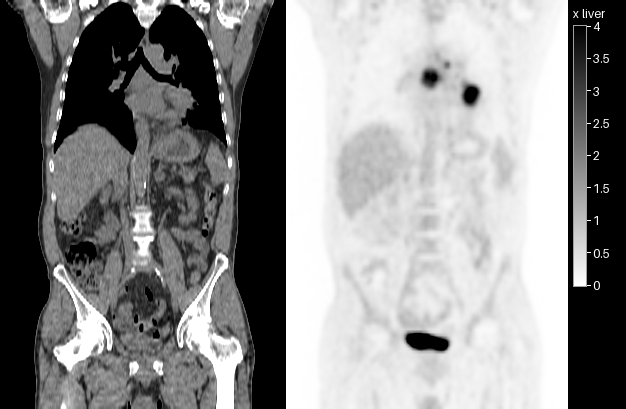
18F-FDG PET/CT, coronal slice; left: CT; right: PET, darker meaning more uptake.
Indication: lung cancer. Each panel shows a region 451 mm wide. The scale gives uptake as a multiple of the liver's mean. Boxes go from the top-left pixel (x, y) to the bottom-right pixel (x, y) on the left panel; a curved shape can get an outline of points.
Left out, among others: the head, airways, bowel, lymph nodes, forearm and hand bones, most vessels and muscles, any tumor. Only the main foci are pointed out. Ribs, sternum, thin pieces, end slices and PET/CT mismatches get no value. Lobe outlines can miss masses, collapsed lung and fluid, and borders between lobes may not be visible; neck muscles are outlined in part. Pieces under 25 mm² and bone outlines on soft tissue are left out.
The plane lies in the middle of the trunk.
On this slice:
Left adrenal gland: (154, 162) to (164, 183)
Urinary bladder: (121, 334) to (162, 352); peak above 4 times the liver's mean, the top of the scale
Left kidney: (179, 190) to (197, 224)
Liver: (54, 125) to (122, 221) and (127, 153) to (129, 158); here 1.0 times the whole liver's mean
Left lower lobe: (184, 100) to (226, 143); mean uptake 0.3 times the liver's
Right lower lobe: (54, 91) to (135, 152); mean uptake 0.3 times the liver's
Right middle lobe: (66, 81) to (110, 93)
Left upper lobe: (149, 6) to (217, 99); mean uptake 0.2 times the liver's
Right upper lobe: (67, 3) to (143, 83); mean uptake 0.2 times the liver's
Pancreas: (179, 169) to (196, 180)
Spleen: (204, 144) to (226, 183); mean uptake 0.9 times the liver's
Stomach: (154, 131) to (200, 161); mean uptake 0.6 times the liver's
Myocardium: (165, 112) to (178, 121)
Left atrium: (129, 87) to (162, 111); mean uptake 0.8 times the liver's
Aorta: (133, 125) to (149, 193) and (149, 44) to (162, 58); mean uptake 0.9 times the liver's
Left iliac artery: (150, 259) to (162, 277)
Right iliac artery: (119, 269) to (135, 286)
Left iliac vein: (139, 265) to (152, 271) and (171, 297) to (177, 311)
Right common iliac vein: (124, 256) to (132, 277)
Right iliac vein: (111, 297) to (116, 308)
Inferior vena cava: (113, 150) to (128, 199) and (120, 203) to (133, 246); mean uptake 0.8 times the liver's
Pulmonary artery: (157, 62) to (170, 74) and (117, 78) to (122, 83)
Left gluteus medius: (220, 272) to (241, 330); mean uptake 0.3 times the liver's
Right gluteus medius: (42, 290) to (61, 339); mean uptake 0.3 times the liver's
Left gluteus minimus: (211, 281) to (226, 333); mean uptake 0.3 times the liver's
Right gluteus minimus: (60, 284) to (74, 336); mean uptake 0.4 times the liver's
Left iliopsoas: outline (160, 231) (165, 231) (172, 240) (173, 246) (176, 247) (186, 290) (194, 287) (195, 284) (201, 284) (209, 274) (211, 265) (213, 265) (211, 277) (208, 278) (203, 289) (197, 293) (195, 299) (192, 300) (187, 308) (180, 308) (166, 283) (166, 278) (163, 274) and (207, 365) to (211, 371); mean uptake 0.3 times the liver's
Right iliopsoas: outline (113, 250) (118, 250) (121, 262) (118, 286) (115, 296) (100, 314) (89, 302) (86, 302) (81, 293) (78, 292) (77, 287) (80, 287) (85, 293) (93, 293) (94, 297) (97, 296) (97, 293) (100, 292) (100, 284) (108, 256) (111, 255) and (74, 365) to (83, 374); mean uptake 0.4 times the liver's
Left ilium and acetabulum: outline (216, 256) (225, 256) (228, 264) (214, 281) (210, 293) (208, 303) (210, 321) (208, 327) (204, 327) (203, 324) (196, 324) (192, 330) (185, 330) (182, 334) (182, 346) (178, 346) (177, 328) (179, 327) (179, 322) (212, 277); mean uptake 0.6 times the liver's
Left inferior pubic (ischiopubic) ramus: (153, 359) to (162, 374)
Right ilium and acetabulum: outline (56, 265) (63, 265) (64, 271) (74, 289) (80, 293) (80, 296) (89, 306) (92, 306) (95, 312) (99, 312) (102, 315) (104, 321) (109, 325) (112, 340) (111, 349) (107, 349) (107, 340) (103, 339) (95, 330) (82, 330) (81, 327) (77, 327) (78, 318) (73, 297) (65, 284) (53, 274); mean uptake 0.7 times the liver's
Right inferior pubic (ischiopubic) ramus: (130, 362) to (137, 374)
Left clavicle: (190, 0) to (203, 5)
Right clavicle: (86, 0) to (96, 5)
Left femur: (187, 325) to (241, 408); mean uptake 0.3 times the liver's
Right femur: (54, 328) to (103, 371) and (61, 400) to (66, 408); mean uptake 0.4 times the liver's
Left humerus: (219, 0) to (248, 24); mean uptake 0.2 times the liver's
Right humerus: (40, 0) to (71, 21); mean uptake 0.3 times the liver's
Left scapula: (217, 9) to (233, 27) and (199, 3) to (209, 11)
Right scapula: (79, 0) to (88, 8)
Vertebrae (parts of four levels): (136, 0) to (165, 11) and (138, 12) to (154, 24) and (133, 212) to (150, 230) and (134, 237) to (152, 255); mean uptake 1.0 times the liver's
Right ribs: (110, 0) to (117, 2) and (85, 16) to (92, 24) and (73, 37) to (77, 46) and (67, 56) to (71, 65) and (62, 75) to (66, 80) and (60, 91) to (63, 99) and (56, 109) to (61, 121) and (52, 131) to (55, 143) and (50, 159) to (52, 171) and (51, 194) to (55, 199)
Left ribs: (170, 0) to (181, 5) and (197, 22) to (203, 30) and (208, 41) to (212, 49) and (214, 59) to (217, 68) and (217, 75) to (220, 83) and (219, 94) to (222, 102) and (222, 112) to (225, 124) and (226, 134) to (230, 146) and (228, 156) to (231, 168) and (224, 184) to (228, 193)
Focal uptake in the chest, left of the midline, at (174, 81) to (194, 108): peak above 4 times the liver's mean, the top of the scale. Focal uptake in the chest, near the midline, at (134, 66) to (157, 86): peak above 4 times the liver's mean, the top of the scale. Focal uptake at the edge of the pulmonary artery, at (159, 62) to (162, 68): peak uptake 2.4 times the liver's mean.